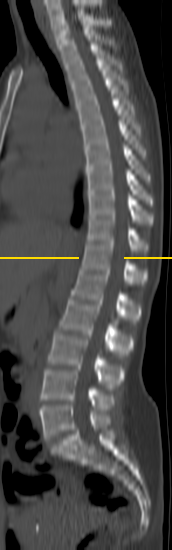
The yellow line on this side view shows where the following axial slice lies.
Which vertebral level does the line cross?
The slice is at T12.
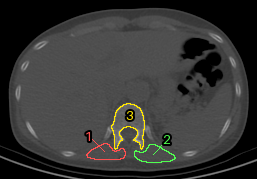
Transverse CT slice, bone window.
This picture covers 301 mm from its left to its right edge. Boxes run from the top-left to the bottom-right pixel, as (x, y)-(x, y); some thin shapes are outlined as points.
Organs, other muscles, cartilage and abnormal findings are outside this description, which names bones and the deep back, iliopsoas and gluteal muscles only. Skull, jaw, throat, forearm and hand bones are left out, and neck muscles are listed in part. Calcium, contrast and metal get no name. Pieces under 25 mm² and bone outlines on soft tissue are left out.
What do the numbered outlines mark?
1: right deep back muscles
2: left deep back muscles
3: T12 vertebra
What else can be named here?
Left 7th rib: (210, 34)-(222, 42)
Left 8th rib: (229, 57)-(235, 67)
Left 9th rib: (236, 83)-(240, 96)
Left 10th rib: (220, 119)-(229, 136)
Left 11th rib: (183, 151)-(196, 156)
Left 12th rib: (145, 127)-(152, 139)
Right 7th rib: (34, 41)-(46, 49)
Right 8th rib: (21, 61)-(27, 70)
Right 9th rib: (15, 86)-(19, 100)
Right 10th rib: (26, 122)-(36, 138)
Right 11th rib: (62, 152)-(74, 156)
Right 12th rib: (104, 128)-(111, 138)